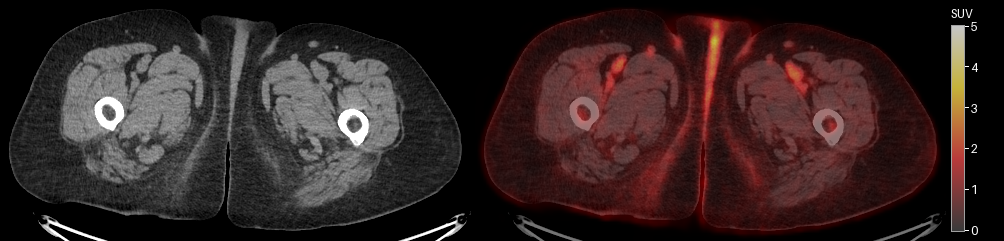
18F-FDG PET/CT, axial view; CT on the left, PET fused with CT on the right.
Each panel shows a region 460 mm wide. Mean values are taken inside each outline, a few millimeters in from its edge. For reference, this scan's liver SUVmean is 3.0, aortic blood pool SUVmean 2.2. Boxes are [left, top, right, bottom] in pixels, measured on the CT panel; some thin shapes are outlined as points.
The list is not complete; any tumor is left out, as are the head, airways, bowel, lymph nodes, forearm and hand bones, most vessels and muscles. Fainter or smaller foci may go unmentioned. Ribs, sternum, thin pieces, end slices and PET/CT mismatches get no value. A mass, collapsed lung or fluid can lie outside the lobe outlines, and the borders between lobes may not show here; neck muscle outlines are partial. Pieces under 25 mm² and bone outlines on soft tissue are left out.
Upper thighs.
| Structure | Location | Uptake |
|---|---|---|
| left gluteus maximus | [306, 151, 368, 199] | SUVmean 0.6 |
| right gluteus maximus | [94, 148, 137, 177] | SUVmean 0.5 |
| left femur | [338, 108, 368, 144] | SUVmean 0.8 |
| right femur | [94, 97, 123, 129] | SUVmean 0.8 |